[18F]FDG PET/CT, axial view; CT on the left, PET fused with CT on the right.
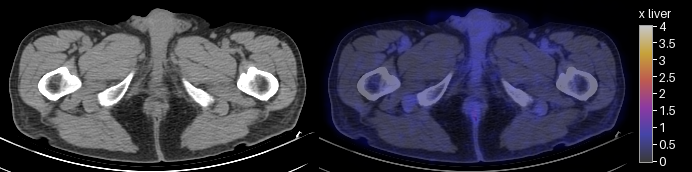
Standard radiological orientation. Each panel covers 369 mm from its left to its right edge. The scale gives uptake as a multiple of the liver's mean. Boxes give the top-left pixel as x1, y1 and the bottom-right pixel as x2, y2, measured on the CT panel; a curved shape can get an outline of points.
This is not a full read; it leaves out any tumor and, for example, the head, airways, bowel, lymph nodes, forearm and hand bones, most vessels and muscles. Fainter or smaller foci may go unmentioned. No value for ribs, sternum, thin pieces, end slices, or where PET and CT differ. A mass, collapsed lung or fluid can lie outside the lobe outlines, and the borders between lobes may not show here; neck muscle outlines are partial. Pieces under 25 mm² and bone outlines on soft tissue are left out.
Pelvis.
The left gluteus maximus is at x1=183 y1=109 x2=259 y2=148, mean uptake 0.3 times the liver's. The right gluteus maximus is at x1=49 y1=113 x2=132 y2=150, mean uptake 0.3 times the liver's. Left inferior pubic (ischiopubic) ramus and ischium: x1=183 y1=79 x2=212 y2=106. Right inferior pubic (ischiopubic) ramus and ischium, x1=98 y1=73 x2=132 y2=106, mean uptake 0.4 times the liver's. The left femur is at x1=237 y1=66 x2=278 y2=100, mean uptake 0.3 times the liver's. The right femur is at x1=38 y1=66 x2=81 y2=100, mean uptake 0.3 times the liver's.